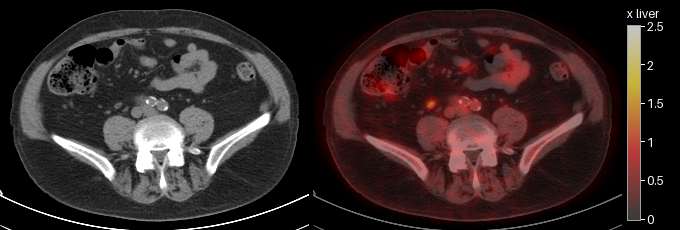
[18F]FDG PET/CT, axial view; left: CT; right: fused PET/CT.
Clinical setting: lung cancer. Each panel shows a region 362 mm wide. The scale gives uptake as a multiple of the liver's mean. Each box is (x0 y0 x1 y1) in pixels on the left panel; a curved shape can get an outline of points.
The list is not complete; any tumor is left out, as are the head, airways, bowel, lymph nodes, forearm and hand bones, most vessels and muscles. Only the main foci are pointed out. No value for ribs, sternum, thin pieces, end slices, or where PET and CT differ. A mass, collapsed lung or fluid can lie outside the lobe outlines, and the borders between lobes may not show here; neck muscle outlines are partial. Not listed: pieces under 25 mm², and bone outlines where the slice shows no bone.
Level of the iliac crests.
Left common iliac artery: (157 100 167 110). Right common iliac artery at (139 96 157 105). The left common iliac vein is at (145 107 157 115). Right common iliac vein at (131 106 144 117). Left deep back muscles, (168 166 206 199), mean uptake 0.4 times the liver's. Right deep back muscles (115 168 157 201): mean uptake 0.3 times the liver's. Left gluteus medius: (228 137 252 155). Right gluteus medius: (71 153 94 166). Left psoas, (180 108 211 141), mean uptake 0.4 times the liver's. Right psoas (104 116 132 148): mean uptake 0.5 times the liver's. The left ilium is at outline 267,113 267,123 230,146 218,161 215,170 210,173 207,162 212,149, mean uptake 0.6 times the liver's. Right ilium: outline 54,136 106,159 113,169 112,178 109,179 91,160 62,146. Vertebrae (parts of two levels) at (135 134 199 169) and (170 158 179 165) and (140 161 152 170) and (160 176 165 187).